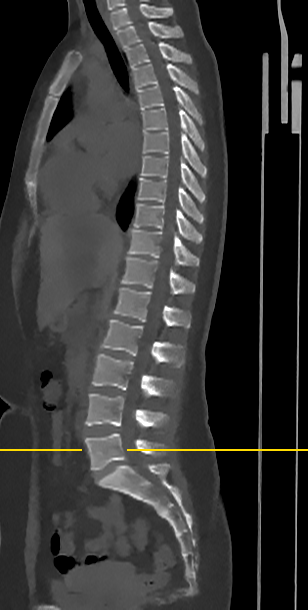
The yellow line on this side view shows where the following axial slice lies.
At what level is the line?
The line runs through the body of L5.
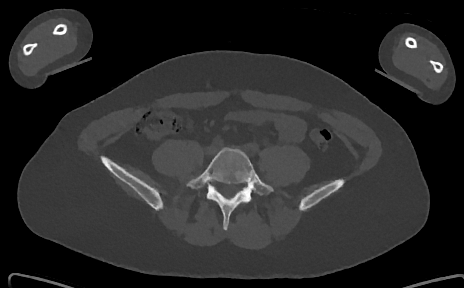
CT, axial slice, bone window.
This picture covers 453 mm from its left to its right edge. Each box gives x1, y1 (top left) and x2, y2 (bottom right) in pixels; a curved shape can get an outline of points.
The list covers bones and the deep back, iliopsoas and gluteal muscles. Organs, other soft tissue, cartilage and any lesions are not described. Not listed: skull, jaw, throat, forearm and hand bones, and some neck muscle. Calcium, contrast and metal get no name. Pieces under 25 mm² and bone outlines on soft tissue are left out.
On this slice:
L5 vertebra: x1=202 y1=148 x2=270 y2=193 and outline 210,190 224,202 232,202 239,193 246,190 251,202 236,207 229,214 226,229 222,229 221,211 214,202 205,201 and x1=193 y1=179 x2=200 y2=186
Left ilium: outline 344,174 349,174 349,179 343,186 316,202 306,212 299,213 296,210 299,199
Right ilium: outline 96,148 158,190 165,203 163,210 155,212 129,184 107,169 96,155
Left deep back muscles: x1=234 y1=208 x2=296 y2=247
Right deep back muscles: x1=163 y1=197 x2=220 y2=244
Right gluteus medius: x1=117 y1=180 x2=137 y2=197
Left psoas: x1=258 y1=145 x2=306 y2=184
Right psoas: x1=152 y1=140 x2=203 y2=177
Right iliacus: x1=130 y1=168 x2=151 y2=182